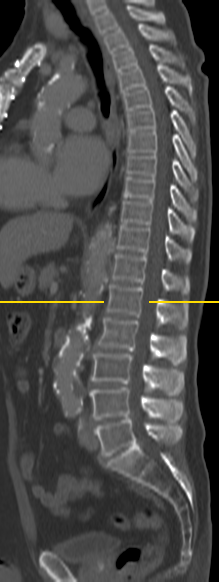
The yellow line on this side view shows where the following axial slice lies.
The line runs through the body of L1.
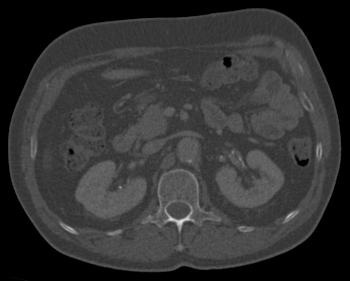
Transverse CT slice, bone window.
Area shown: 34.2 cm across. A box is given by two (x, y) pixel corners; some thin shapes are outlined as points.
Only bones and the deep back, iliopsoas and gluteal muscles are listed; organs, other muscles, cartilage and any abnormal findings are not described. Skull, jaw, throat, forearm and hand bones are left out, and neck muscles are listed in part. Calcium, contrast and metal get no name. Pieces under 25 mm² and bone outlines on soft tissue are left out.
On this slice:
- L1: (142, 169)-(219, 233) and (177, 243)-(183, 250)
- Left rib 9: (301, 94)-(312, 110)
- Left rib 10: (316, 143)-(321, 159)
- Left rib 11: (284, 209)-(298, 222)
- Left rib 12: (239, 226)-(253, 231)
- Right rib 10: (31, 135)-(36, 157)
- Right rib 11: (59, 221)-(76, 233)
- Right rib 12: (107, 229)-(121, 234)
- Left paraspinal muscles: (185, 221)-(264, 256)
- Right paraspinal muscles: (99, 228)-(175, 257)